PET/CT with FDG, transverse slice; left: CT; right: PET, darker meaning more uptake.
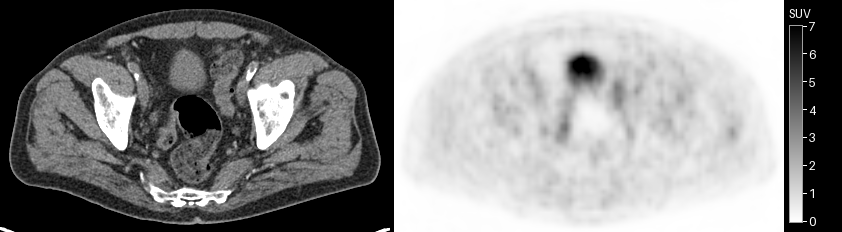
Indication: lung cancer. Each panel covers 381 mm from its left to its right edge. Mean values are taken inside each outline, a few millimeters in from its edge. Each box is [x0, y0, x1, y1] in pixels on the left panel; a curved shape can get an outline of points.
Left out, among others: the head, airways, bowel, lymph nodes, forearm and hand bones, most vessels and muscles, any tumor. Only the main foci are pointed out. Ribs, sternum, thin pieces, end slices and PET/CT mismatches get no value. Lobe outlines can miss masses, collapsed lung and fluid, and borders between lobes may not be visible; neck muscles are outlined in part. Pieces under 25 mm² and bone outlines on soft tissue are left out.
Pelvis.
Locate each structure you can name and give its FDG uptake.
[{"structure": "bladder", "location": "[169, 49, 205, 89]", "uptake": "peak above the display maximum of SUV 7"}, {"structure": "left external iliac or femoral artery", "location": "[245, 61, 258, 78]"}, {"structure": "right external iliac or femoral artery", "location": "[127, 62, 140, 78]"}, {"structure": "left external iliac or femoral vein", "location": "[236, 75, 248, 103]"}, {"structure": "right iliac or femoral vein", "location": "[138, 75, 148, 106]"}, {"structure": "left gluteus maximus", "location": "outline 344,158 355,159 354,168 348,174 287,186 243,205 230,205 230,198 236,192 269,170", "uptake": "mean SUV 0.8"}, {"structure": "right gluteus maximus", "location": "outline 35,150 89,159 104,165 134,181 148,193 152,203 138,205 89,181 38,168 33,161", "uptake": "mean SUV 0.9"}, {"structure": "left gluteus medius", "location": "[272, 96, 348, 161]", "uptake": "mean SUV 1.2"}, {"structure": "right gluteus medius", "location": "[32, 90, 111, 160]", "uptake": "mean SUV 1.1"}, {"structure": "left gluteus minimus", "location": "outline 318,87 325,87 328,92 320,111 291,140 281,141", "uptake": "mean SUV 1.0"}, {"structure": "right gluteus minimus", "location": "[61, 85, 104, 140]", "uptake": "mean SUV 0.9"}, {"structure": "left iliopsoas muscle", "location": "[256, 56, 315, 81]", "uptake": "mean SUV 1.2"}, {"structure": "right iliopsoas muscle", "location": "[73, 58, 132, 95]", "uptake": "mean SUV 1.2"}, {"structure": "left iliac bone and acetabulum", "location": "[247, 81, 294, 148]", "uptake": "mean SUV 1.6"}, {"structure": "right iliac bone", "location": "[92, 78, 134, 149]", "uptake": "mean SUV 1.6"}, {"structure": "sacrum", "location": "[150, 186, 229, 206]", "uptake": "mean SUV 1.1"}]